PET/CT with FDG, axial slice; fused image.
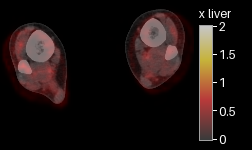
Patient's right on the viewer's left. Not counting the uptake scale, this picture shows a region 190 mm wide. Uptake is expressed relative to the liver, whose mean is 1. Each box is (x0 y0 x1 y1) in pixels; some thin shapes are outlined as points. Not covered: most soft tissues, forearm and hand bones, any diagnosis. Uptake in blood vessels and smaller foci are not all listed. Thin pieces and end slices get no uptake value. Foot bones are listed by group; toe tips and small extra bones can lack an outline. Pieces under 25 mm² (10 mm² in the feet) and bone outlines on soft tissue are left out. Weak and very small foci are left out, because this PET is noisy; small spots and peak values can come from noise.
Lower legs.
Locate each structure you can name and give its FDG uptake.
The left fibula is at (165 45 176 60). Right fibula at (18 59 31 74). The left tibia is at (140 18 165 47), mean uptake 0.1 times the liver's. Right tibia (26 30 54 62): mean uptake 0.1 times the liver's.